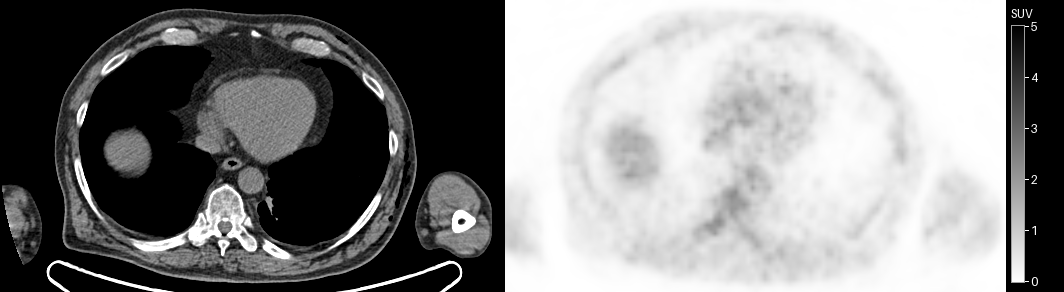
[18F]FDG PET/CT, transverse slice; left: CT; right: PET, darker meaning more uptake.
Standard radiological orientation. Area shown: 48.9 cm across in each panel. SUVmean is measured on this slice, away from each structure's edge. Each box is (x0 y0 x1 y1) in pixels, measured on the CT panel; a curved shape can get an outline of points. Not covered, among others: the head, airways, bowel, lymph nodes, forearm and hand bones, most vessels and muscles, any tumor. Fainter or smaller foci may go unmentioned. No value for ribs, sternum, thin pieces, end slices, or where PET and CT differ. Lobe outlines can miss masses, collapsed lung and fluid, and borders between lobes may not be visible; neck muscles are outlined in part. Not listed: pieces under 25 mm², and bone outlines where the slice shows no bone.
Lower chest and upper abdomen.
| Structure | Location | Uptake |
|---|---|---|
| liver | (103 128 151 177) | - |
| left lower lobe | (258 125 388 244) | SUVmean 0.3 |
| right lower lobe | (80 108 214 235) | SUVmean 0.4 |
| right middle lobe | (86 47 208 114) | SUVmean 0.2 |
| left upper lobe | (309 61 387 137) | SUVmean 0.2 |
| myocardium | (241 81 317 158) | SUVmean 0.8 |
| right atrium | (197 104 227 138) | SUVmean 1.1 |
| left ventricle | (263 88 310 141) | SUVmean 0.9 |
| right ventricle | (215 75 294 132) | SUVmean 1.2 |
| aorta | (238 167 263 194) | SUVmean 1.4 |
| inferior vena cava | (195 135 220 154) | - |
| left deep back muscles | (226 245 279 271) | SUVmean 0.8 |
| right deep back muscles | (166 244 217 263) | SUVmean 0.8 |
| left humerus | (452 210 474 232) | SUVmean 0.4 |
| vertebrae (parts of two levels) | (192 185 256 251) and (218 241 228 255) | SUVmean 1.7 |
| right ribs | (103 51 126 72) and (77 102 86 123) and (75 158 96 211) and outline 201,213 205,224 181,244 156,250 141,249 132,243 132,239 159,242 179,236 195,224 | - |
| left ribs | (363 71 382 98) and (389 130 396 152) and outline 378,193 380,193 380,198 370,217 350,237 334,246 351,232 352,227 368,209 and (245 218 251 228) and (262 240 290 258) | - |